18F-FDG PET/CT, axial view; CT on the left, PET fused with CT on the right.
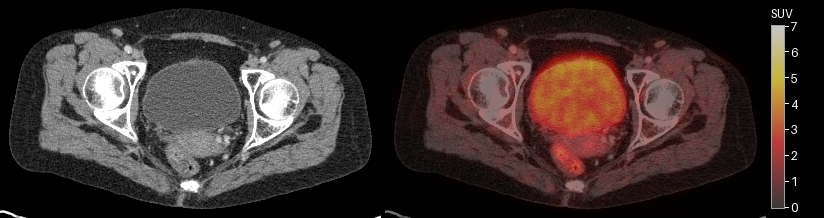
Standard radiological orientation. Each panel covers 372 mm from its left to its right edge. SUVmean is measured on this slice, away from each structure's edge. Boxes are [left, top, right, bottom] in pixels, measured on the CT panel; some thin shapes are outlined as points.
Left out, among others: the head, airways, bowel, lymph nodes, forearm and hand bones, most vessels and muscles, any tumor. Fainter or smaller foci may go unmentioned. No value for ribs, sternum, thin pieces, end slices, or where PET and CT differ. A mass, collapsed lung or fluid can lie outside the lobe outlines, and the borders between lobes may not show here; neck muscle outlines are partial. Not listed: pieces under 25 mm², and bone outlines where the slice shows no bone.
The slice passes through the pelvis.
Anatomy and uptake:
Urinary bladder: [143, 59, 239, 130]; peak SUV 4.6 in this picture
Left external iliac or femoral artery: [260, 56, 266, 63]
Right external iliac or femoral artery: [124, 46, 131, 52]
Left external iliac or femoral vein: [247, 56, 259, 68]
Right external iliac or femoral vein: [132, 49, 140, 58]
Left gluteus maximus: outline 331,132 333,146 319,162 272,172 225,191 210,192 207,188 215,176 236,169 257,156; SUVmean 0.6
Right gluteus maximus: outline 49,116 66,126 102,138 144,166 156,170 165,180 165,189 157,191 97,160 49,148 43,138; SUVmean 0.5
Left gluteus medius: [301, 84, 337, 138]; SUVmean 0.7
Right gluteus medius: [44, 64, 72, 122]; SUVmean 0.7
Left gluteus minimus: outline 314,76 319,76 320,79 319,102 313,114 299,128 295,128 311,98
Right gluteus minimus: outline 67,81 71,84 80,102 88,110 91,118 83,117 67,102
Left iliopsoas: [267, 50, 306, 72]; SUVmean 0.8
Right iliopsoas: [84, 36, 122, 60]; SUVmean 0.7
Left hip bone around the acetabulum: [241, 69, 293, 148]; SUVmean 0.8
Right hip bone around the acetabulum: [95, 61, 145, 138]; SUVmean 1.0
Coccyx or lowest sacrum: [181, 181, 199, 191]
Left femur: [259, 77, 298, 119]; SUVmean 0.4
Right femur: [83, 67, 124, 110]; SUVmean 0.5
Increased uptake in or close to the urinary bladder lies at [171, 67, 179, 74] and [183, 61, 209, 72]; brightest of these: peak SUV 4.6 in this picture.